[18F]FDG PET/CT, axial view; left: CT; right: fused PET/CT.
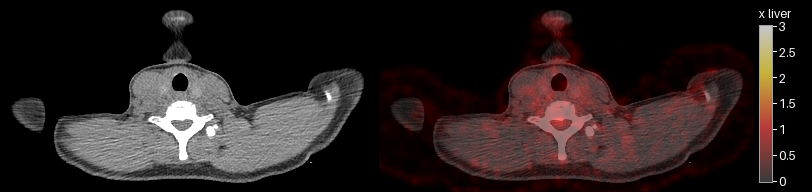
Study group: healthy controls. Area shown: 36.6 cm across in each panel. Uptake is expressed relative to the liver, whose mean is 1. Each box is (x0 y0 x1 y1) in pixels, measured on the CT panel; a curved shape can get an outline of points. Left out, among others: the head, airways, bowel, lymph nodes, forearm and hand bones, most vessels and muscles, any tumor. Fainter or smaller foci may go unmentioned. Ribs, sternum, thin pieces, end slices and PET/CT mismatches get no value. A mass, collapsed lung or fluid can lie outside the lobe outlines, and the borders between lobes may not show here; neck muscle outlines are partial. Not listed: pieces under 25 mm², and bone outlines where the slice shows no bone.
Lower neck.
[{"structure": "left thyroid lobe", "location": "(190 83 200 96)"}, {"structure": "right thyroid lobe", "location": "(160 80 170 95)"}, {"structure": "left deep back muscles (part)", "location": "(189 134 214 158)", "uptake": "mean uptake 0.3 times the liver's"}, {"structure": "right deep back muscles (part)", "location": "(149 133 176 156)", "uptake": "mean uptake 0.3 times the liver's"}, {"structure": "vertebrae (parts of three levels)", "location": "(172 102 190 105) and outline 192,106 195,116 211,114 213,118 188,137 185,142 187,158 181,159 177,137 149,119 164,119 168,108 180,111 and (208 126 214 135)"}]